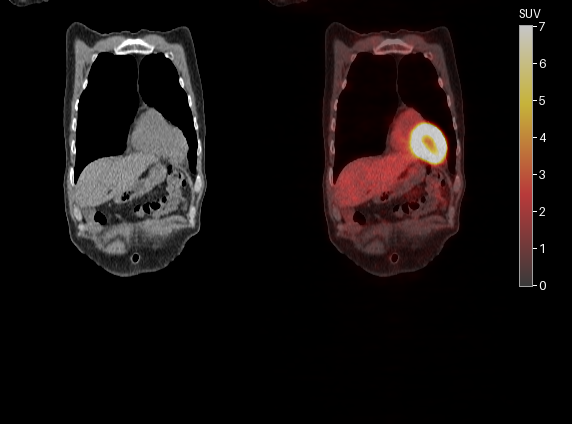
18F-FDG PET/CT, coronal reformat; left: CT; right: fused PET/CT.
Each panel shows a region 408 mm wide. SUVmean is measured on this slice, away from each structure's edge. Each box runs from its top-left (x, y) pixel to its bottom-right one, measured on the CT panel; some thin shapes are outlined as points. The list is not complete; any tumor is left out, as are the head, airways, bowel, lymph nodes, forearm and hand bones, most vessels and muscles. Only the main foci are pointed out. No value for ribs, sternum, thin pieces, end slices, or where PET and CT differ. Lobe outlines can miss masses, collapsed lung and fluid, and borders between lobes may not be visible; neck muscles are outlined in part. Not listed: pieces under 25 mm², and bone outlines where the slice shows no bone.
The plane lies in the front part of the trunk.
The liver is at (75, 154) to (156, 205), SUVmean 2.0. The right lower lobe is at (74, 165) to (83, 181). Right middle lobe (76, 109) to (134, 164): SUVmean 0.2. Left upper lobe, (138, 54) to (196, 170), SUVmean 0.2. The right upper lobe is at (79, 54) to (137, 110), SUVmean 0.2. The stomach is at outline (156, 161) (166, 169) (162, 181) (144, 194) (138, 194) (126, 202) (114, 202) (114, 197) (130, 188) (138, 178) (144, 178), SUVmean 1.2. Myocardium outline (170, 126) (181, 129) (186, 135) (186, 140) (189, 144) (189, 149) (183, 157) (185, 143) (180, 133) (175, 130) (170, 130) (166, 133) (164, 145) (168, 153) (173, 158) (180, 160) (166, 157) (159, 145) (159, 133) (162, 129): peak above SUV 7, the top of the scale. Left ventricle, (165, 131) to (184, 158), SUVmean 6.4. Right ventricle (131, 109) to (169, 155): SUVmean 3.2. Sternum at (116, 39) to (152, 53). Right ribs at (92, 54) to (95, 59) and (84, 81) to (86, 87) and (75, 99) to (78, 110) and (72, 118) to (76, 130) and (71, 141) to (75, 153) and (70, 167) to (73, 183). The left ribs are at (167, 53) to (172, 57) and (179, 79) to (182, 87) and (187, 96) to (191, 106) and (193, 118) to (197, 128) and (197, 139) to (200, 155).